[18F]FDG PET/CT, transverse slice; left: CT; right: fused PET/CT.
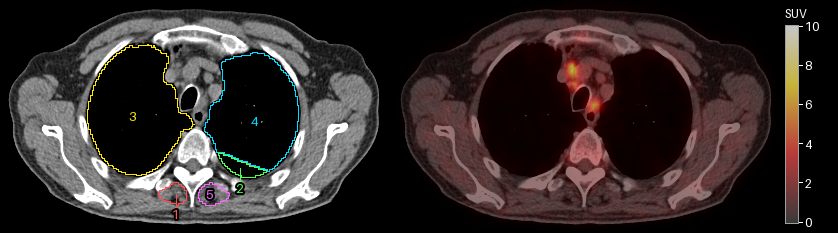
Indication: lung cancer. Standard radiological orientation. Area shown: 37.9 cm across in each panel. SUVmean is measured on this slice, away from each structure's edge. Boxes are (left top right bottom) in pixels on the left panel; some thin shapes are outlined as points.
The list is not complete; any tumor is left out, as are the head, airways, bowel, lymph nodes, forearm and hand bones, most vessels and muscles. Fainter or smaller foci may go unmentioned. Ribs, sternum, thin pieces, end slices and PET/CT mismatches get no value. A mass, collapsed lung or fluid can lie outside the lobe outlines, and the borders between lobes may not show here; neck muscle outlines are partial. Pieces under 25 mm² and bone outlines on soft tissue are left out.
The slice passes through the chest.
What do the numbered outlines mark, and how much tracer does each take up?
1: right deep back muscles, SUVmean about 0.7
2: left lower lobe
3: right upper lobe, SUVmean about 0.4
4: left upper lobe, SUVmean about 0.4
5: left deep back muscles, SUVmean about 0.7
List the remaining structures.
Left scapula: outline 340,123 347,125 345,130 331,137 324,160 309,180 310,188 318,193 309,199 294,196 280,207 277,198 302,181 322,158 328,126; SUVmean about 1.1
Right scapula: outline 44,125 61,129 66,159 90,186 111,200 108,207 97,201 82,201 75,196 83,191 83,183 65,162 59,140 43,132; SUVmean about 0.8
Sternum: (167 25 223 46)
Vertebrae (parts of two levels): (178 130 209 165) and (175 167 186 171) and outline 175,170 189,175 205,170 212,172 211,177 202,181 195,190 192,205 189,190 176,177 and (156 179 169 189); SUVmean about 1.8
Right ribs: (95 41 128 74) and (81 116 86 141) and (92 158 107 177) and (128 166 167 188)
Left ribs: (236 39 248 51) and (262 47 298 86) and (293 132 303 157) and (212 152 216 161) and (270 170 288 186) and (231 180 242 189)
Focal uptake in the chest, near the midline, next to the right upper lobe, at (173 60 188 90): peak SUV 7.8 in this picture. Focal uptake in the chest, near the midline, next to the left upper lobe, at (195 98 210 112): peak SUV 5.8 in this picture.